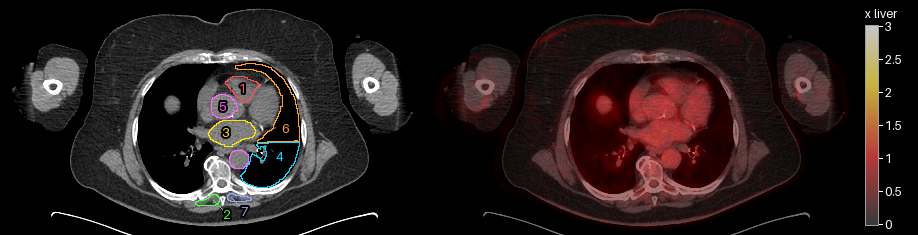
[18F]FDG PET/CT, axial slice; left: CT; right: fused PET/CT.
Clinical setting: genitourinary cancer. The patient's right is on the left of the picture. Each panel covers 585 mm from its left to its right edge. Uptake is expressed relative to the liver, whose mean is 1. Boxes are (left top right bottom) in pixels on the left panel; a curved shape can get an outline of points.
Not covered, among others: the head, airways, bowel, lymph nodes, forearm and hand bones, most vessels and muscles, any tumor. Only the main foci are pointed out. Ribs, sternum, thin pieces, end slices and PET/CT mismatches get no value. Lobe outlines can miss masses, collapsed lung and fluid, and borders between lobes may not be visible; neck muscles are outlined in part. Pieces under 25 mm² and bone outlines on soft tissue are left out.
The slice passes through the chest.
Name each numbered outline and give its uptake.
1: right ventricle, about 0.8 x liver
2: right paraspinal muscles, about 0.4 x liver
3: left atrium, about 1.0 x liver
4: lower lobe of the left lung, about 0.3 x liver
5: aorta, about 0.9 x liver
6: upper lobe of the left lung, about 0.3 x liver
7: left paraspinal muscles, about 0.3 x liver
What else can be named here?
Lower lobe of the right lung: (138 117 211 193); about 0.4 x liver
Middle lobe of the right lung: (139 65 216 140); about 0.3 x liver
Upper lobe of the right lung: (198 65 212 68)
Heart muscle: (245 85 279 127); about 0.8 x liver
Right atrium: (196 84 213 116); about 0.8 x liver
Left ventricle: (261 96 269 112)
Left humerus: (363 77 379 92); about 0.3 x liver
Right humerus: (43 79 62 94); about 0.3 x liver
Sternum: (206 53 228 62)
Vertebrae (parts of two levels): outline 217,159 229,166 230,181 243,188 244,194 229,189 226,192 212,192 204,198 199,198 202,191 212,184 209,169 and (220 196 224 204); about 0.7 x liver
Right ribs: (142 77 153 94) and (132 117 137 144) and outline 150,179 169,193 177,195 190,194 200,189 201,191 194,199 172,199 162,195 152,185
Left ribs: (288 79 298 97) and (301 119 306 144) and outline 233,176 239,181 257,188 273,187 291,176 283,188 274,193 264,194 247,192 233,180